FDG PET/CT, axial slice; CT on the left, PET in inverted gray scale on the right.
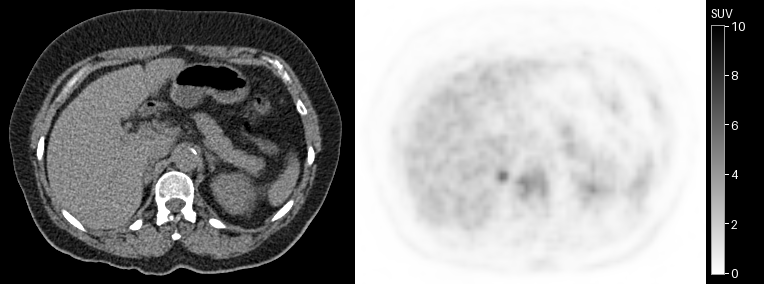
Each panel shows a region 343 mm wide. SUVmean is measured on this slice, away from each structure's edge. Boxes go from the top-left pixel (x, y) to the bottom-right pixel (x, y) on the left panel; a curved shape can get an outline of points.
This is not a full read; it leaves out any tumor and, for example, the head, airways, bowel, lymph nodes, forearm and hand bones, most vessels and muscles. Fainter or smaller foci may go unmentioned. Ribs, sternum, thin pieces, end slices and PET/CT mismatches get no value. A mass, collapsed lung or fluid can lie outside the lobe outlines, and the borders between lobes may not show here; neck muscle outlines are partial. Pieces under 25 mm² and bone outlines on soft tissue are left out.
Abdominal level.
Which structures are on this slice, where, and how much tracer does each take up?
| Structure | Location | Uptake |
|---|---|---|
| left adrenal gland | (205, 151) to (216, 172) | - |
| right adrenal gland | (143, 160) to (155, 184) | overlapped by the focus |
| left kidney | (211, 173) to (255, 213) | SUVmean 1.9, similar to the liver |
| liver | (46, 57) to (184, 229) | SUVmean 2.0 |
| pancreas | outline (196, 113) (207, 114) (215, 120) (222, 135) (234, 148) (262, 159) (262, 168) (251, 172) (220, 156) (197, 127) (192, 118) | SUVmean 1.8, similar to the liver |
| spleen | (268, 157) to (299, 205) | SUVmean 2.0, similar to the liver |
| stomach | (169, 63) to (248, 107) | SUVmean 0.6, well below the liver |
| aorta | (174, 148) to (199, 170) | SUVmean 1.5, below the liver |
| inferior vena cava | (148, 142) to (170, 158) | SUVmean 1.6, below the liver |
| portal and splenic vein | (128, 126) to (156, 136) | - |
| left deep back muscles | (183, 222) to (248, 255) | SUVmean 0.7 |
| right deep back muscles | (109, 225) to (170, 253) | SUVmean 0.6 |
| vertebrae (parts of two levels) | (156, 171) to (195, 224) and (172, 234) to (179, 238) | SUVmean 3.3 |
| right ribs | (37, 137) to (42, 158) and (62, 210) to (82, 229) and (129, 220) to (139, 229) | - |
| left ribs | (297, 100) to (305, 113) and (308, 146) to (313, 162) and (273, 200) to (293, 219) and (211, 220) to (225, 227) | - |
Focal uptake at the edge of the right adrenal gland, at (144, 172) to (151, 180): peak SUV 5.5 in this picture.